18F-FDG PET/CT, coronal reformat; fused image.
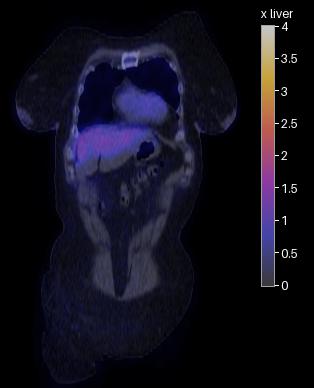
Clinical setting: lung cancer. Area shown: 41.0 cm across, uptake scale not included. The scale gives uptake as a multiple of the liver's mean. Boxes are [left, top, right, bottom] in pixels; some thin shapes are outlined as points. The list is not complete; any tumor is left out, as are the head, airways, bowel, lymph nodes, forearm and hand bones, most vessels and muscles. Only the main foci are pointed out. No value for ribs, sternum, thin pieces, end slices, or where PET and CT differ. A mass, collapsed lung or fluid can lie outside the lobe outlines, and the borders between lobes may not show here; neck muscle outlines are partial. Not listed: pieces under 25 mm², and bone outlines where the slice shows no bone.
The plane lies in the front part of the trunk.
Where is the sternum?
At [122, 50, 138, 68].
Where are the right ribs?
At [79, 88, 82, 93] and [75, 106, 79, 115] and [72, 125, 77, 134].
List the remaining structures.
Left upper lobe: [127, 59, 178, 105]; mean uptake 0.2 times the liver's
Left rib: [182, 131, 183, 137]
Liver: [77, 128, 152, 174]; mean uptake on this slice 0.8 times the whole liver's mean
Myocardium: [146, 97, 166, 121]
Right middle lobe: [78, 84, 112, 127]; mean uptake 0.2 times the liver's
Left ventricle: [153, 103, 162, 118]
Right ventricle: [116, 88, 150, 121]; mean uptake 0.7 times the liver's
Stomach: [133, 141, 159, 162]; mean uptake 0.3 times the liver's
Right upper lobe: [86, 66, 124, 83]